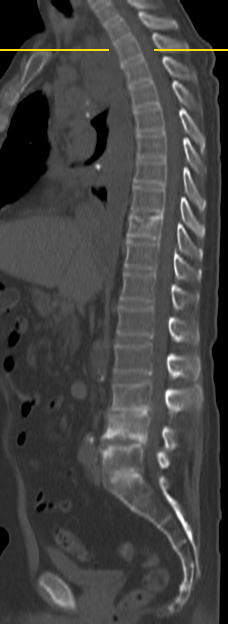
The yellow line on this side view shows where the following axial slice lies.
The line runs through the body of T3.
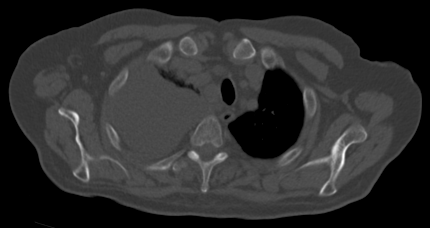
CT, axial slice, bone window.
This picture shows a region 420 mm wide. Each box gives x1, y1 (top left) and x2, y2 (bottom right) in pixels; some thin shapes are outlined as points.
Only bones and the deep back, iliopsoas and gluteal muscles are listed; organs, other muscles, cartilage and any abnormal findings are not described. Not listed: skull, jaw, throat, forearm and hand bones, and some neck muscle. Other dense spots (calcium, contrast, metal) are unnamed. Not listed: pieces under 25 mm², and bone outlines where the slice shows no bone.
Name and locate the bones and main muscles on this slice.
Structures:
- T3: x1=191 y1=118 x2=221 y2=147 and outline 224,153 226,158 213,165 207,178 206,190 202,192 201,167 188,156 198,158 202,162 209,162
- Part of T4: x1=173 y1=162 x2=184 y2=169 and x1=188 y1=151 x2=198 y2=157
- Left rib 1: x1=263 y1=49 x2=285 y2=68
- Left rib 2: x1=304 y1=88 x2=315 y2=118
- Left rib 3: x1=278 y1=148 x2=300 y2=165
- Right rib 1: x1=146 y1=43 x2=171 y2=64
- Right rib 2: x1=109 y1=71 x2=128 y2=95
- Right rib 3: x1=107 y1=125 x2=120 y2=150
- Right rib 4: x1=149 y1=154 x2=178 y2=169
- Left clavicle: x1=233 y1=39 x2=256 y2=59
- Right clavicle: x1=178 y1=36 x2=197 y2=55
- Left scapula: outline 357,124 364,129 366,137 346,149 335,191 320,194 330,173 326,164 295,170 327,155 333,143
- Right scapula: outline 60,108 78,114 79,139 90,155 102,154 117,160 128,175 115,162 101,159 96,165 89,164 88,180 77,177 74,171 80,164 81,154 75,141 76,131 72,122 58,112
- Left paraspinal muscles: x1=212 y1=163 x2=240 y2=185
- Right paraspinal muscles: x1=173 y1=163 x2=200 y2=185